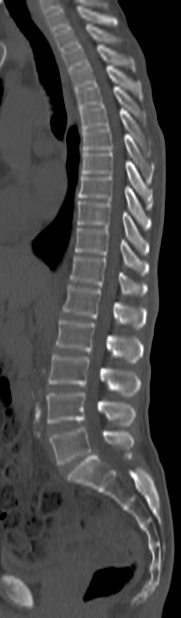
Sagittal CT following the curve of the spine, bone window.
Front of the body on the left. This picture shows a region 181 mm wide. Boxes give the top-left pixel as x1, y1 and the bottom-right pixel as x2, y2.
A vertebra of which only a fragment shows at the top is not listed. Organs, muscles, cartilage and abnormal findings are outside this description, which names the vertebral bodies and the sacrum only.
The C7 vertebra is at x1=41 y1=0 x2=58 y2=10 (cut by the top edge). T1: x1=47 y1=12 x2=66 y2=29. The T2 vertebra is at x1=56 y1=30 x2=74 y2=47. T3: x1=64 y1=48 x2=85 y2=67. The T4 vertebra is at x1=71 y1=67 x2=93 y2=86. T5: x1=77 y1=87 x2=100 y2=106. T6: x1=80 y1=108 x2=107 y2=128. The T7 vertebra is at x1=83 y1=129 x2=111 y2=149. T8: x1=83 y1=153 x2=112 y2=173. T9 at x1=80 y1=177 x2=112 y2=197. T10: x1=78 y1=204 x2=110 y2=225. T11 at x1=75 y1=228 x2=108 y2=252. T12: x1=72 y1=258 x2=105 y2=282. The L1 vertebra is at x1=64 y1=287 x2=100 y2=314. L2 at x1=57 y1=321 x2=93 y2=350. The L3 vertebra is at x1=50 y1=357 x2=88 y2=383. L4 at x1=47 y1=393 x2=83 y2=422. L5: x1=51 y1=429 x2=90 y2=463. Sacrum and coccyx at x1=67 y1=453 x2=160 y2=602.